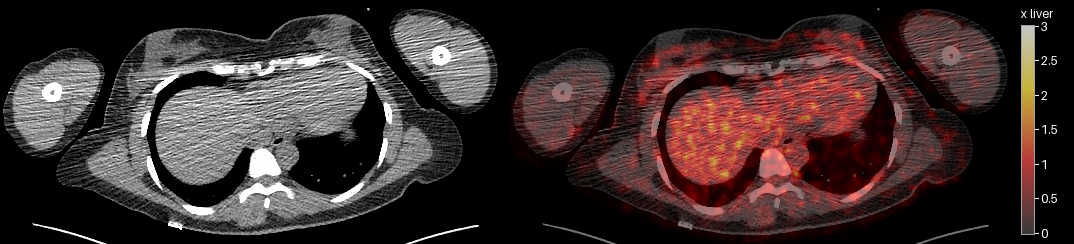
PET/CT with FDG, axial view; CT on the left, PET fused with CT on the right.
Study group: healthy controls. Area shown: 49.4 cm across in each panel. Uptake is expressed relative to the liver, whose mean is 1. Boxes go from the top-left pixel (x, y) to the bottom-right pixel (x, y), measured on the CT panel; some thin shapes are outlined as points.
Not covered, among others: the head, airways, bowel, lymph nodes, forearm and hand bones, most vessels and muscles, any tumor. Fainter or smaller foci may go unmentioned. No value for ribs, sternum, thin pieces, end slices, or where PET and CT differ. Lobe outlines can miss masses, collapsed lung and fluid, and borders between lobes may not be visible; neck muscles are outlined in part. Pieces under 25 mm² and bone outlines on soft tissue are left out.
Level of the lung bases and upper abdomen.
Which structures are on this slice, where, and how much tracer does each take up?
[{"structure": "liver", "location": "(156, 88) to (257, 181)", "uptake": "here 1.1 times the whole liver's mean"}, {"structure": "lower lobe of the left lung", "location": "(290, 110) to (384, 195)", "uptake": "about 0.3 x liver"}, {"structure": "lower lobe of the right lung", "location": "outline (163, 99) (168, 99) (155, 122) (155, 148) (163, 164) (178, 179) (189, 183) (211, 182) (232, 167) (242, 149) (251, 151) (243, 179) (217, 204) (205, 207) (190, 204) (159, 179) (147, 141) (147, 129) (155, 100)", "uptake": "about 0.4 x liver"}, {"structure": "middle lobe of the right lung", "location": "(155, 71) to (226, 99)"}, {"structure": "upper lobe of the left lung", "location": "(365, 83) to (384, 113)"}, {"structure": "heart muscle", "location": "(298, 74) to (365, 134)", "uptake": "about 0.6 x liver"}, {"structure": "left ventricle", "location": "(328, 78) to (359, 113)", "uptake": "about 0.8 x liver"}, {"structure": "right ventricle", "location": "(263, 71) to (340, 120)", "uptake": "about 0.8 x liver"}, {"structure": "aorta", "location": "(276, 145) to (298, 167)", "uptake": "about 0.6 x liver"}, {"structure": "IVC", "location": "(244, 129) to (269, 144)"}, {"structure": "left paraspinal muscles", "location": "(272, 194) to (317, 214)", "uptake": "about 0.4 x liver"}, {"structure": "right paraspinal muscles", "location": "(224, 195) to (263, 219)", "uptake": "about 0.4 x liver"}, {"structure": "left humerus", "location": "(432, 46) to (450, 65)", "uptake": "about 0.3 x liver"}, {"structure": "right humerus", "location": "(42, 82) to (62, 101)", "uptake": "about 0.3 x liver"}, {"structure": "sternum", "location": "(255, 62) to (274, 75)"}, {"structure": "vertebrae (parts of two levels)", "location": "(249, 149) to (279, 177) and outline (277, 183) (287, 188) (291, 196) (285, 190) (275, 190) (268, 194) (254, 191) (241, 200) (241, 192) (254, 184) (260, 184) (263, 188) (270, 188) and (264, 198) to (268, 207)", "uptake": "about 0.8 x liver"}, {"structure": "right ribs", "location": "(155, 75) to (176, 91) and (141, 112) to (150, 134) and (147, 157) to (160, 188) and (184, 206) to (213, 214)"}, {"structure": "left ribs", "location": "(348, 63) to (371, 79) and (385, 103) to (391, 122) and (378, 138) to (387, 165) and (331, 183) to (362, 200)"}]